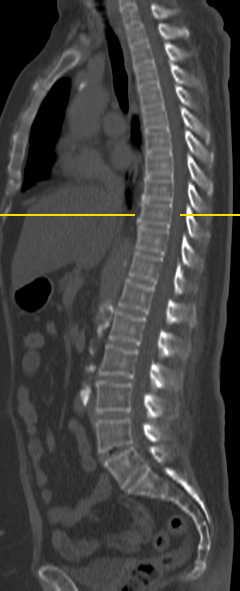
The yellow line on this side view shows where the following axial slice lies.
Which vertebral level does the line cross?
The slice is at T10.
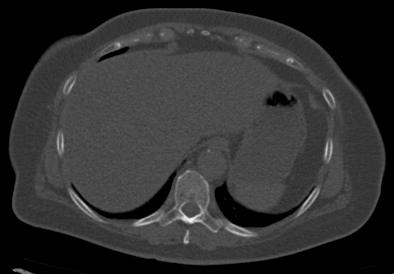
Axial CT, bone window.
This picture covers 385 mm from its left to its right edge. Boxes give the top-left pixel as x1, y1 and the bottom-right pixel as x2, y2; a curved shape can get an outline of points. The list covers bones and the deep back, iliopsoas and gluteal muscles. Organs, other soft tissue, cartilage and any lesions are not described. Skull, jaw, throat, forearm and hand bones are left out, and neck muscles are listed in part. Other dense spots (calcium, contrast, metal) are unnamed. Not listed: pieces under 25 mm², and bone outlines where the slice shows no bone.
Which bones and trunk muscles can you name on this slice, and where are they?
Part of T9: x1=183 y1=230 x2=189 y2=243. T10: x1=160 y1=170 x2=218 y2=231. Left rib 6 at x1=287 y1=58 x2=303 y2=69. Left rib 7: x1=324 y1=89 x2=335 y2=108. Left rib 8 at x1=324 y1=139 x2=332 y2=163. Left rib 9: x1=293 y1=187 x2=318 y2=218. The left rib 10 is at x1=217 y1=218 x2=255 y2=235. The right rib 6 is at x1=99 y1=42 x2=119 y2=55. The right rib 7 is at x1=63 y1=76 x2=75 y2=95. Right rib 8 at x1=57 y1=132 x2=62 y2=155. Right rib 9: x1=70 y1=190 x2=105 y2=223. The right rib 10 is at x1=134 y1=209 x2=164 y2=225. Left paraspinal muscles: x1=191 y1=226 x2=233 y2=248. Right paraspinal muscles at x1=143 y1=223 x2=182 y2=242.